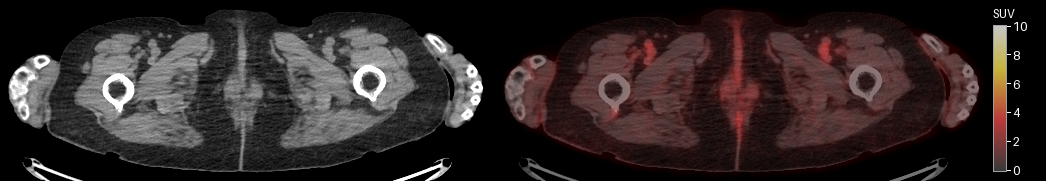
FDG PET/CT, axial view; CT on the left, PET fused with CT on the right.
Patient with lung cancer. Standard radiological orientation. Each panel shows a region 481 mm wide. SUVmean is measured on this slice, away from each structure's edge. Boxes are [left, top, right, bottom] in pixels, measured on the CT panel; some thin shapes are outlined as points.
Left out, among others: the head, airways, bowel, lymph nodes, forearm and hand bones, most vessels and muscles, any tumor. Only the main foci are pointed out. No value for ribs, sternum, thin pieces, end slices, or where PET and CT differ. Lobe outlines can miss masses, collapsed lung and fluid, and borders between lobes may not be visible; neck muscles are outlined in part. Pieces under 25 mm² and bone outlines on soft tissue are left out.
Upper thighs.
Left gluteus maximus, [284, 108, 377, 148], SUVmean 0.8. The right gluteus maximus is at [113, 114, 198, 145], SUVmean 0.8. Left femur [353, 65, 385, 100]: SUVmean 0.6. The right femur is at [102, 73, 134, 110], SUVmean 0.6.